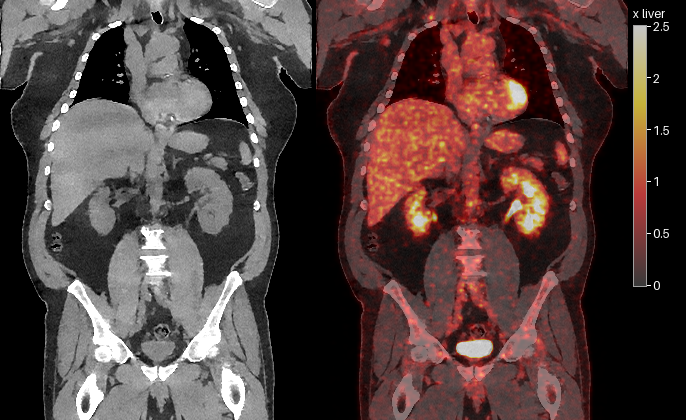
[18F]FDG PET/CT, coronal view; CT on the left, PET fused with CT on the right.
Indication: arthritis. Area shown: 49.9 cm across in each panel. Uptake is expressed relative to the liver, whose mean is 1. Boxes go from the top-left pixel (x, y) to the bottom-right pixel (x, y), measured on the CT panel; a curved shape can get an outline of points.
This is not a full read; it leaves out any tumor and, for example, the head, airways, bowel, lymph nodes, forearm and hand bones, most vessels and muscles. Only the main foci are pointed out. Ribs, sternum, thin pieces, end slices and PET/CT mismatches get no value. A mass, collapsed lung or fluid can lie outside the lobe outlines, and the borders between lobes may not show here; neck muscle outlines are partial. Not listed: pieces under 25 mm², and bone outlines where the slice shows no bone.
The plane lies in the middle of the trunk.
Outlined structures:
Left adrenal gland: (172, 155) to (179, 168)
Urinary bladder: (141, 341) to (174, 359); peak above 2.5 times the liver's mean, the top of the scale
Left kidney: (184, 167) to (232, 233); mean uptake 2.0 times the liver's
Right kidney: (89, 187) to (114, 233); mean uptake 1.9 times the liver's
Liver: (51, 97) to (142, 224) and (142, 131) to (151, 149); here 1.0 times the whole liver's mean
Left lower lobe: (198, 105) to (247, 125); mean uptake 0.2 times the liver's
Right lower lobe: (73, 86) to (127, 101); mean uptake 0.2 times the liver's
Right middle lobe: (79, 69) to (128, 91); mean uptake 0.3 times the liver's
Left upper lobe: (183, 20) to (239, 109); mean uptake 0.3 times the liver's
Right upper lobe: (84, 26) to (123, 70); mean uptake 0.2 times the liver's
Pancreas: (207, 156) to (226, 169); mean uptake 0.7 times the liver's
Spleen: (239, 141) to (251, 163); mean uptake 1.1 times the liver's
Stomach: (166, 130) to (207, 153); mean uptake 0.9 times the liver's
Myocardium: (173, 77) to (210, 121); mean uptake 1.7 times the liver's
Left atrium: (149, 81) to (180, 113); mean uptake 1.0 times the liver's
Right atrium: (133, 87) to (154, 111); mean uptake 0.9 times the liver's
Left ventricle: (174, 87) to (199, 114); mean uptake 1.0 times the liver's
Aorta: (145, 35) to (178, 59) and (149, 161) to (162, 214); mean uptake 0.9 times the liver's
Right iliac artery: (135, 302) to (144, 328)
Left iliac vein: outline (158, 284) (163, 285) (167, 298) (170, 300) (179, 319) (179, 324) (173, 318) (171, 310) (155, 298) (152, 287); mean uptake 0.8 times the liver's
Right iliac vein: (139, 282) to (146, 303)
Right external iliac vein: (129, 325) to (139, 335)
Inferior vena cava: (128, 125) to (145, 183) and (141, 109) to (158, 123); mean uptake 0.8 times the liver's
Portal and splenic vein: (203, 154) to (210, 158)
Pulmonary artery: (149, 55) to (176, 74); mean uptake 0.8 times the liver's
Left gluteus medius: (233, 287) to (255, 349); mean uptake 0.2 times the liver's
Right gluteus medius: (57, 296) to (78, 365); mean uptake 0.2 times the liver's
Left gluteus minimus: (221, 301) to (238, 350); mean uptake 0.2 times the liver's
Right gluteus minimus: (77, 302) to (90, 346); mean uptake 0.2 times the liver's
Left iliopsoas: (166, 227) to (224, 334); mean uptake 0.2 times the liver's
Right iliopsoas: (86, 234) to (139, 335); mean uptake 0.2 times the liver's
Left hip bone: outline (232, 271) (237, 271) (242, 283) (229, 296) (221, 311) (218, 322) (220, 338) (215, 343) (210, 343) (206, 346) (206, 354) (203, 358) (195, 360) (182, 359) (164, 380) (161, 379) (158, 374) (159, 366) (172, 364) (178, 360) (193, 337) (204, 328) (208, 316) (222, 295) (227, 276); mean uptake 0.5 times the liver's
Right hip bone around the acetabulum: outline (75, 280) (82, 286) (90, 303) (104, 321) (106, 329) (123, 342) (132, 352) (134, 359) (126, 359) (119, 363) (109, 351) (93, 343) (93, 322) (91, 317) (77, 297) (67, 290) (68, 285); mean uptake 0.5 times the liver's
Right pubic bone: (140, 364) to (156, 380); mean uptake 0.6 times the liver's
Left femur: (222, 365) to (244, 419) and (207, 345) to (217, 355); mean uptake 0.3 times the liver's
Right femur: (76, 374) to (102, 419) and (95, 346) to (111, 361); mean uptake 0.3 times the liver's
Left humerus: (250, 0) to (276, 6)
Right humerus: (40, 0) to (53, 3)
Right scapula: (51, 0) to (66, 9); mean uptake 0.4 times the liver's
Vertebrae (parts of two levels): (142, 227) to (153, 234) and (156, 229) to (160, 231) and (143, 239) to (163, 246) and (141, 255) to (165, 265) and (149, 270) to (160, 273)
Right ribs: (108, 20) to (120, 26) and (92, 34) to (98, 39) and (82, 54) to (87, 60) and (75, 72) to (81, 79) and (69, 90) to (75, 96) and (61, 104) to (67, 111) and (52, 120) to (58, 130) and (48, 142) to (52, 149) and (45, 166) to (48, 174) and (45, 200) to (50, 209)
Left ribs: (190, 17) to (203, 23) and (213, 27) to (219, 33) and (224, 46) to (229, 53) and (230, 64) to (235, 70) and (235, 81) to (241, 88) and (240, 97) to (246, 105) and (247, 115) to (252, 121) and (251, 134) to (256, 141) and (254, 159) to (258, 166) and (253, 201) to (258, 209)
On PET there is increased uptake at (203, 209) to (224, 230), (205, 181) to (220, 196) and (215, 196) to (228, 213), in or next to the left kidney (highest among them: peak above 2.5 times the liver's mean, the top of the scale). On PET there is increased uptake at (96, 201) to (102, 209), (96, 212) to (111, 226) and (116, 215) to (120, 219), in or next to the right kidney (highest among them: peak above 2.5 times the liver's mean, the top of the scale).